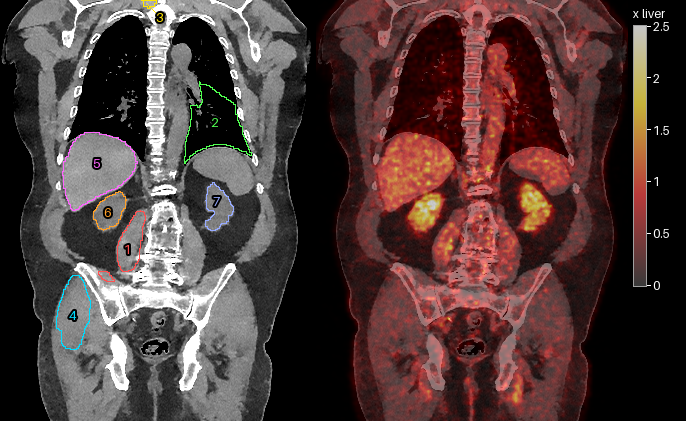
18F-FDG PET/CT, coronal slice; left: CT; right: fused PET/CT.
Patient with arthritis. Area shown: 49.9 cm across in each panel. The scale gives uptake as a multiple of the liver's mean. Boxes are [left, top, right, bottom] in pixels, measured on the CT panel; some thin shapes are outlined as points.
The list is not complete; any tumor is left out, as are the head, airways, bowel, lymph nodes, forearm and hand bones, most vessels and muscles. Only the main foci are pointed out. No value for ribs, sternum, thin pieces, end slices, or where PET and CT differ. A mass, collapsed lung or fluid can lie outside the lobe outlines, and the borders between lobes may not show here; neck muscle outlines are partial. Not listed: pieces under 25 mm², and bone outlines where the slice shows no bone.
The plane lies in the back part of the trunk.
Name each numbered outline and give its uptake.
1: right psoas and iliacus, about 0.8 x liver
2: lower lobe of the left lung, about 0.4 x liver
3: right paraspinal muscles
4: right gluteus medius, about 0.4 x liver
5: liver, here 1.1 times the whole liver's mean
6: right kidney, about 1.8 x liver
7: left kidney, about 1.6 x liver
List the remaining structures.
Lower lobe of the right lung: [69, 72, 145, 159]; about 0.3 x liver
Upper lobe of the left lung: [173, 16, 235, 103]; about 0.3 x liver
Upper lobe of the right lung: [82, 14, 146, 91]; about 0.3 x liver
Spleen: [193, 146, 252, 194]; about 0.8 x liver
Aorta: [166, 92, 188, 169] and [171, 44, 191, 69]; about 0.9 x liver
Left paraspinal muscles: [167, 0, 182, 9]
Left gluteus maximus: [204, 337, 252, 420]; about 0.3 x liver
Right gluteus maximus: [54, 329, 101, 420]; about 0.3 x liver
Left gluteus medius: [214, 274, 251, 353]; about 0.3 x liver
Right gluteus minimus: [92, 305, 99, 320]
Left psoas muscle: [180, 209, 203, 281]; about 0.7 x liver
Left iliopsoas muscle: [197, 274, 215, 291]; about 0.3 x liver
Left iliac bone and ischium: outline 229,262 235,265 235,269 211,302 206,323 198,331 195,359 200,369 197,371 191,388 182,390 179,383 184,371 182,351 185,344 197,330 194,321 186,318 192,309 194,295 206,295 215,286 224,266; about 0.4 x liver
Right iliac bone: outline 79,261 85,262 104,285 107,287 115,286 121,309 125,315 114,320 111,324 105,323 97,297 84,277 75,269; about 0.5 x liver
Right pelvic bone: [107, 334, 128, 389]; about 0.3 x liver
Sacrum: [119, 284, 192, 316]; about 0.5 x liver
Left scapula: outline 245,0 249,1 243,6 240,13 247,22 249,29 249,38 256,42 259,47 260,55 258,61 255,61 252,58 252,51 250,50 250,41 248,36 248,26 243,20 243,17 240,16 238,12 230,6 240,6 and [210, 0, 220, 1] and [222, 2, 228, 5]; about 0.4 x liver
Right scapula: outline 70,0 78,0 81,4 89,4 90,2 92,3 85,6 76,15 75,28 71,43 69,46 66,46 63,44 62,32 63,30 69,30 73,28 75,16 77,13 77,7; about 0.5 x liver
Vertebrae (parts of 17 levels): [149, 2, 173, 13] and [145, 11, 155, 21] and [165, 14, 176, 28] and [149, 29, 168, 43] and [149, 46, 167, 58] and [147, 60, 165, 73] and [147, 75, 164, 88] and [147, 90, 164, 103] and [147, 105, 164, 118] and [146, 121, 164, 136] and [149, 137, 164, 153] and [152, 157, 160, 163] and [151, 167, 160, 173] and [152, 184, 170, 189] and [155, 190, 174, 193] and [154, 200, 173, 205] and [149, 207, 179, 226] and [145, 227, 179, 249] and [144, 247, 178, 269] and [132, 267, 182, 285]; about 0.6 x liver
Right ribs: [108, 10, 143, 21] and [146, 29, 149, 34] and [90, 34, 99, 43] and [84, 49, 91, 58] and [80, 67, 85, 75] and [74, 86, 81, 96] and [70, 106, 76, 116] and [63, 129, 69, 139] and [57, 154, 62, 164] and [56, 181, 60, 189]
Left ribs: [178, 15, 191, 20] and [197, 15, 213, 24] and [169, 30, 173, 36] and [218, 37, 227, 48] and [225, 54, 232, 63] and [230, 70, 236, 78] and [235, 87, 239, 98] and [237, 107, 242, 120] and [243, 130, 249, 141] and [252, 154, 257, 165] and [257, 184, 262, 193]
On PET there is increased uptake at [212, 192, 220, 201] and [225, 204, 229, 205], in or next to the left kidney (highest among them: up to 2.4 x liver). Increased uptake in or close to the right kidney lies at [101, 202, 111, 219] and [110, 200, 121, 209]; highest among them: peak above the display maximum of 2.5 x liver.